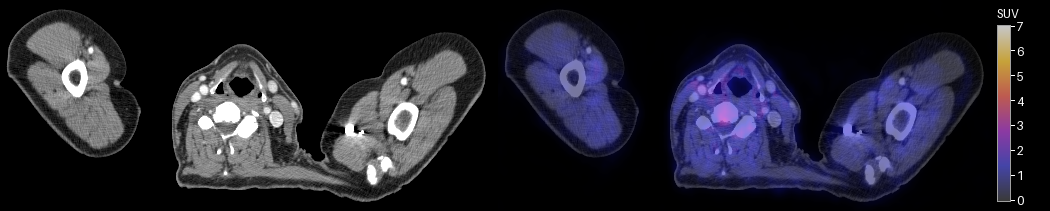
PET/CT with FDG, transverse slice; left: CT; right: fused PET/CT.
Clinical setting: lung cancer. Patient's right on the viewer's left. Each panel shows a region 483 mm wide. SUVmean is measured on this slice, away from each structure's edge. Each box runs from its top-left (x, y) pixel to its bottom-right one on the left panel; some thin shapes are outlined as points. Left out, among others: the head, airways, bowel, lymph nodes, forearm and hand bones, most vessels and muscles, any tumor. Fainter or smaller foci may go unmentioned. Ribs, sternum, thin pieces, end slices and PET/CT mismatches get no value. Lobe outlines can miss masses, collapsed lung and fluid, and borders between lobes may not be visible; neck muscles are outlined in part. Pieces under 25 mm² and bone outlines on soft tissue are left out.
Middle of the neck.
On this slice:
- Left clavicle: (367, 166) to (375, 182)
- Left humerus: (388, 101) to (418, 139); SUVmean 1.0
- Right humerus: (62, 59) to (87, 96); SUVmean 0.7
- Left scapula: (380, 158) to (392, 170)
- Cervical vertebrae (parts of two levels): (217, 102) to (239, 121) and (214, 114) to (219, 121) and (198, 116) to (213, 127) and outline (252, 116) (254, 117) (253, 123) (256, 125) (256, 129) (253, 132) (245, 136) (237, 132) (227, 138) (221, 136) (221, 134) (228, 136) (233, 133) (238, 125) (246, 120) (246, 117)